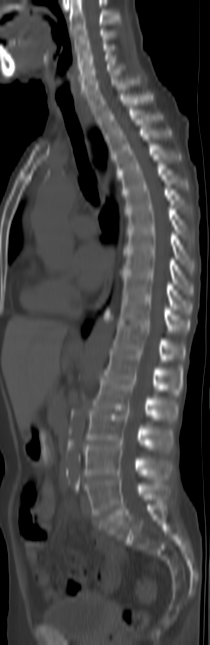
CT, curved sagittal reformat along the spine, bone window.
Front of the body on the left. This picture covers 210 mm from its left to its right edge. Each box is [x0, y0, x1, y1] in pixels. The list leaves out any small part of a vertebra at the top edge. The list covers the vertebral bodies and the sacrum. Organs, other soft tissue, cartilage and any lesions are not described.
Vertebral bodies, top to bottom:
- C2: [69, 0, 85, 34] (cut by the top edge)
- C3: [74, 35, 88, 45]
- C4: [77, 50, 91, 60]
- C5: [80, 60, 94, 74]
- C6: [81, 75, 95, 89]
- C7: [86, 89, 100, 101]
- T1: [93, 104, 108, 119]
- T2: [100, 120, 119, 134]
- T3: [109, 135, 127, 154]
- T4: [115, 153, 137, 170]
- T5: [121, 170, 144, 189]
- T6: [127, 190, 150, 209]
- T7: [128, 210, 154, 229]
- T8: [129, 230, 155, 249]
- T9: [126, 255, 154, 274]
- T10: [123, 275, 152, 299]
- T11: [121, 304, 149, 324]
- T12: [116, 325, 146, 349]
- L1: [106, 355, 139, 379]
- L2: [95, 384, 132, 409]
- L3: [87, 415, 126, 444]
- L4: [86, 445, 122, 474]
- L5: [86, 480, 122, 511]
- Sacrum and coccyx: [99, 505, 197, 634]